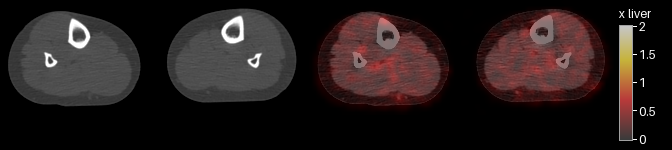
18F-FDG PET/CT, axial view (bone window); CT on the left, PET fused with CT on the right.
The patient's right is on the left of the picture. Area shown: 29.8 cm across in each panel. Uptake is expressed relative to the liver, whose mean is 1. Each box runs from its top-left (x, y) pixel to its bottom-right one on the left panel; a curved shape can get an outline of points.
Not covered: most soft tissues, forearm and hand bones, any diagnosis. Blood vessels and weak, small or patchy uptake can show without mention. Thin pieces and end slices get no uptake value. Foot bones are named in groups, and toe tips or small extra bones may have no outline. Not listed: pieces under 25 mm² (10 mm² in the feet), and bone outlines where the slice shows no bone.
The slice passes through the lower legs.
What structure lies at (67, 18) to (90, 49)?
Right tibia, about 0.1 x liver.
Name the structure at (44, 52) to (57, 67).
Right fibula.
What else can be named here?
Left fibula: (247, 52) to (261, 68)
Left tibia: (221, 15) to (244, 44); about 0.1 x liver